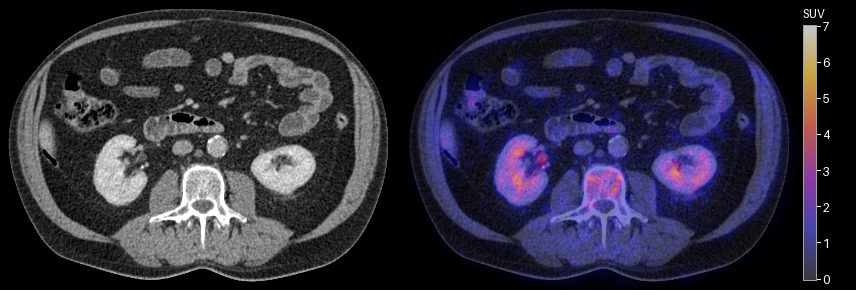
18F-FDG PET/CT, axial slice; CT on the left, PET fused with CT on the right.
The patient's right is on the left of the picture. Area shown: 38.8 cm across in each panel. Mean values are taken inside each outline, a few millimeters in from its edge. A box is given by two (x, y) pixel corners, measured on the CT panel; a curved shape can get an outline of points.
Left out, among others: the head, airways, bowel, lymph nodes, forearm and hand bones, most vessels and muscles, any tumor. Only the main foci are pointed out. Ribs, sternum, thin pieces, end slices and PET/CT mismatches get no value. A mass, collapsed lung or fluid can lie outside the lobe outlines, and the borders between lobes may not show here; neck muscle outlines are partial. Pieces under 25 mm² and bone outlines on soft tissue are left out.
The slice passes through the abdomen.
| Structure | Location | Uptake |
|---|---|---|
| left kidney | (251, 145)-(314, 193) | SUVmean 2.5 |
| right kidney | (94, 134)-(147, 204) | SUVmean 2.6 |
| liver | (40, 120)-(53, 153) | - |
| aorta | (206, 136)-(227, 156) | SUVmean 1.3 |
| inferior vena cava | (172, 140)-(193, 155) | SUVmean 1.2 |
| left deep back muscles | (209, 223)-(276, 263) | SUVmean 0.8 |
| right deep back muscles | (128, 223)-(199, 263) | SUVmean 0.9 |
| left psoas | (228, 171)-(254, 212) | SUVmean 0.9 |
| right psoas | (149, 171)-(176, 210) | SUVmean 1.0 |
| vertebra | outline (192, 167) (210, 167) (221, 174) (225, 206) (244, 216) (245, 221) (231, 216) (228, 224) (223, 224) (216, 215) (208, 215) (202, 242) (202, 225) (197, 215) (179, 221) (173, 218) (151, 221) (152, 217) (180, 206) (183, 177) | SUVmean 2.5 |
On PET there is increased uptake at (271, 169)-(276, 174), in or next to the left kidney (peak SUV 4.5 in this picture). Increased uptake in or close to the right kidney lies at (114, 177)-(118, 186); peak SUV 4.2 in this picture.